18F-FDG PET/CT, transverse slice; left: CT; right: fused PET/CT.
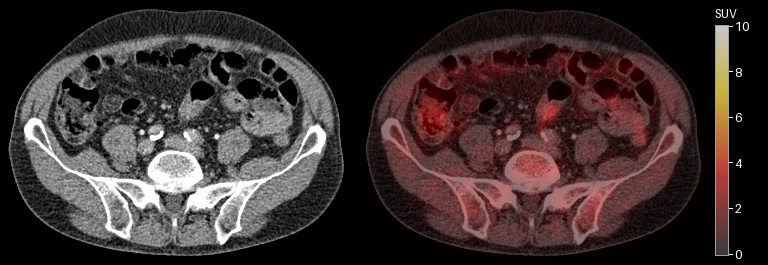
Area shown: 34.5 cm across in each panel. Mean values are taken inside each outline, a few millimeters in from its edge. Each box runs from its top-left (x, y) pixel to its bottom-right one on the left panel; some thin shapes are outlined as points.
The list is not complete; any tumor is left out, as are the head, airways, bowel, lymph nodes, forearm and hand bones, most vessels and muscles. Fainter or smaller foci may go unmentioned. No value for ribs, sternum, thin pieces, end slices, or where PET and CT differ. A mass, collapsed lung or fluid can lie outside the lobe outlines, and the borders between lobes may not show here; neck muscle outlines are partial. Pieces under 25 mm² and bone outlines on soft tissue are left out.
The slice passes through the pelvis.
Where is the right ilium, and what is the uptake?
Outline (33, 116) (40, 119) (50, 146) (67, 164) (91, 176) (112, 178) (110, 181) (126, 201) (132, 218) (129, 237) (121, 237) (105, 228) (107, 212) (104, 202) (86, 178) (67, 171) (37, 141) (27, 137) (25, 124); SUVmean 1.6.
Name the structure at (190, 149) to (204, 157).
Left iliac vein.
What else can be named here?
Right gluteus medius: outline (28, 144) (37, 145) (62, 172) (87, 185) (100, 199) (103, 214) (98, 217) (88, 214) (48, 189) (34, 172) (28, 157); SUVmean 1.2
Vertebra: (148, 152) to (201, 184); SUVmean 2.2
Left ilium: outline (315, 124) (320, 125) (324, 132) (320, 151) (305, 155) (286, 171) (259, 184) (241, 210) (240, 229) (219, 243) (216, 218) (239, 182) (264, 178) (286, 167) (298, 154) (308, 128); SUVmean 1.7
Left gluteus maximus: (245, 221) to (266, 232)
Right iliacus: outline (53, 139) (71, 156) (90, 150) (98, 153) (114, 171) (98, 174) (68, 163) (54, 149); SUVmean 1.1
Right deep back muscles: (135, 212) to (167, 243); SUVmean 1.0
Left deep back muscles: (181, 216) to (212, 244); SUVmean 1.1
Left psoas: (218, 130) to (249, 163); SUVmean 1.1
Left iliacus: outline (301, 133) (303, 137) (297, 152) (283, 166) (247, 178) (236, 175) (253, 159) (281, 155); SUVmean 1.1
Right gluteus maximus: (65, 210) to (103, 235); SUVmean 1.0
Sacrum: (113, 178) to (194, 209) and (185, 182) to (235, 211); SUVmean 1.6
Right psoas: (104, 127) to (135, 163); SUVmean 1.0
Left gluteus medius: outline (310, 155) (317, 155) (318, 161) (306, 186) (271, 212) (248, 220) (245, 212) (259, 190) (268, 182) (291, 172); SUVmean 1.1